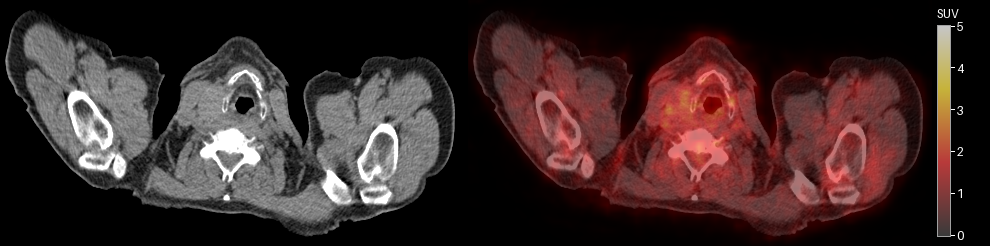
PET/CT with FDG, axial view; left: CT; right: fused PET/CT.
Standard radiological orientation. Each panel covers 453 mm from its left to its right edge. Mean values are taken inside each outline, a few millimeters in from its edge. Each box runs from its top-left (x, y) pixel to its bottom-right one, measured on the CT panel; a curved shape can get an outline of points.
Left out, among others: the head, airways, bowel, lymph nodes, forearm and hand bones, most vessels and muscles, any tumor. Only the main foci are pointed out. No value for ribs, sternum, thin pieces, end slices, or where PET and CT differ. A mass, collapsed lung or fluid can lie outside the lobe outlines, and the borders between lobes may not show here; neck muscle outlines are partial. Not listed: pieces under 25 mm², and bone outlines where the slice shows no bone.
The slice passes through the middle of the neck.
Structures:
Left deep back muscles (part): (238, 173) to (254, 187)
Left clavicle: (321, 168) to (348, 201); SUVmean about 0.9
Right clavicle: (113, 154) to (126, 177)
Left humerus: (358, 124) to (398, 184); SUVmean about 1.1
Right humerus: (68, 91) to (113, 151); SUVmean about 1.0
Left scapula: (361, 184) to (390, 204); SUVmean about 0.9
Right scapula: (79, 151) to (115, 170); SUVmean about 1.0
Cervical vertebra: (200, 130) to (259, 181); SUVmean about 1.8